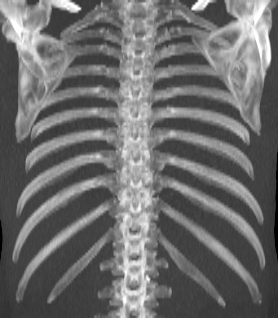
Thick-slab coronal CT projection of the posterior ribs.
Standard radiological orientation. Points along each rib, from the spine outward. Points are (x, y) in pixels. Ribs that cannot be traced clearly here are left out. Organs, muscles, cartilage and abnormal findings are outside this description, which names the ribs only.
Right 1st rib: (107, 11) (87, 15)
Left 1st rib: (186, 9)
Right 2nd rib: (108, 20) (88, 24) (68, 31)
Right 3rd rib: (110, 36) (89, 33) (68, 40)
Left 3rd rib: (168, 34) (189, 31)
Right 4th rib: (109, 50) (89, 49)
Left 4th rib: (168, 51) (189, 48)
Right 5th rib: (108, 71) (87, 69) (67, 74)
Left 5th rib: (166, 72) (187, 69) (208, 70)
Right 6th rib: (106, 93) (85, 92) (64, 95)
Left 6th rib: (164, 93) (186, 89) (206, 93)
Right 7th rib: (106, 112) (85, 112) (64, 117)
Left 7th rib: (164, 111) (185, 112) (206, 116)
Right 8th rib: (106, 133) (85, 135) (64, 142)
Left 8th rib: (164, 133) (185, 136) (206, 142)
Right 9th rib: (106, 157) (85, 159) (64, 169)
Left 9th rib: (164, 158) (185, 164) (206, 175)
Right 10th rib: (106, 181) (85, 185) (64, 197)
Left 10th rib: (165, 181) (185, 190) (206, 202)
Right 11th rib: (106, 205) (85, 219) (64, 235)
Left 11th rib: (164, 207) (185, 221) (205, 237)
Right 12th rib: (105, 238) (84, 261) (63, 282)
Left 12th rib: (164, 241) (184, 264) (205, 283)